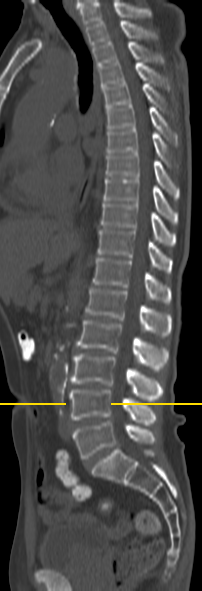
Sagittal CT along the spine; the yellow line, broken over the vertebra, marks the level of the next picture.
The line crosses the L4 vertebral body.
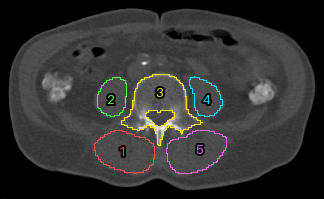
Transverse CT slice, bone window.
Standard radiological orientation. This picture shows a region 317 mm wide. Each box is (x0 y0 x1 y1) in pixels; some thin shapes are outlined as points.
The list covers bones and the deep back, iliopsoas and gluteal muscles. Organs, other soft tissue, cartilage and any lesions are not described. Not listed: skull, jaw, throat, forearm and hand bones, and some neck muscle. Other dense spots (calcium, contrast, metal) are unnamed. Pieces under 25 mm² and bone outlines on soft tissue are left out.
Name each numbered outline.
1: right deep back muscles
2: right psoas
3: L4 vertebra
4: left psoas
5: left deep back muscles